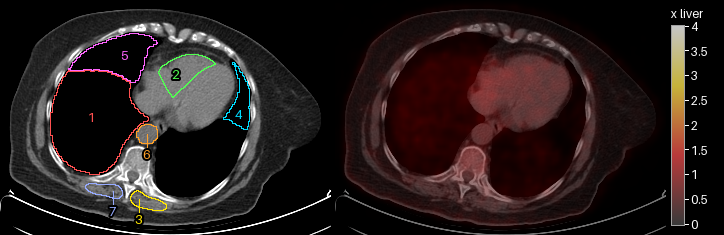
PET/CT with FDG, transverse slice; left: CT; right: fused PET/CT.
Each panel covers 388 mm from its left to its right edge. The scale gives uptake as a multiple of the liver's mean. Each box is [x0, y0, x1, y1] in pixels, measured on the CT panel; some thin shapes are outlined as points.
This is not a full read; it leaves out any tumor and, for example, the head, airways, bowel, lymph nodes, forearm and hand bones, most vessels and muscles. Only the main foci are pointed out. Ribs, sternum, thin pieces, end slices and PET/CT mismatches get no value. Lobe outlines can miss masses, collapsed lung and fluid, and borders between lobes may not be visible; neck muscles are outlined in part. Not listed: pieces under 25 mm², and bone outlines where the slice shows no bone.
Thoracic level.
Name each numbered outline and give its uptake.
1: right lower lobe, mean uptake 0.5 times the liver's
2: right ventricle, mean uptake 0.6 times the liver's
3: left deep back muscles, mean uptake 0.3 times the liver's
4: left upper lobe
5: right middle lobe, mean uptake 0.3 times the liver's
6: aorta, mean uptake 0.6 times the liver's
7: right deep back muscles, mean uptake 0.3 times the liver's
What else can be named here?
Left lower lobe: [157, 120, 245, 196]; mean uptake 0.3 times the liver's
Myocardium: outline 216,64 228,68 234,77 234,91 230,100 209,125 201,128 184,126 179,116 190,120 203,119 218,106 227,93 230,85 228,74 223,70 214,70 180,103 177,110 174,105 174,97 182,89 199,73
Right atrium: [143, 71, 171, 110]; mean uptake 0.8 times the liver's
Left ventricle: [178, 70, 229, 119]; mean uptake 0.5 times the liver's
Inferior vena cava: [135, 92, 158, 115]
Sternum: [171, 35, 179, 40]
Vertebrae (parts of two levels): [112, 146, 151, 195] and [124, 184, 134, 196]; mean uptake 0.7 times the liver's
Right ribs: [100, 30, 120, 40] and [69, 48, 80, 62] and [55, 72, 63, 86] and [47, 101, 51, 119] and [49, 146, 67, 172] and [93, 167, 119, 181]
Left ribs: [229, 51, 238, 60] and [247, 78, 254, 91] and [250, 104, 254, 121] and [239, 140, 247, 158] and [146, 174, 175, 201] and [199, 179, 227, 199]